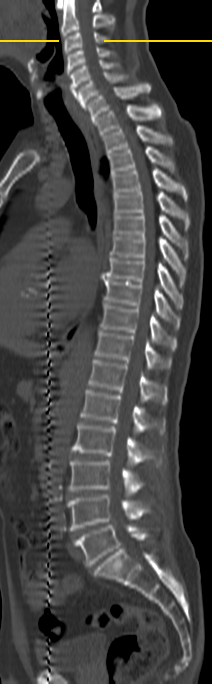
Sagittal CT along the spine; the yellow line, broken over the vertebra, marks the level of the next picture.
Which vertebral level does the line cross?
The slice is at C3.
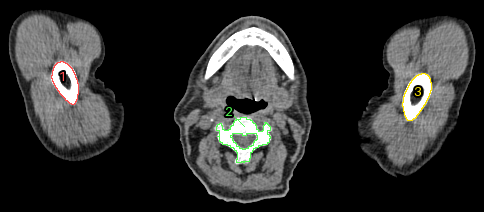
Axial CT, soft-tissue window.
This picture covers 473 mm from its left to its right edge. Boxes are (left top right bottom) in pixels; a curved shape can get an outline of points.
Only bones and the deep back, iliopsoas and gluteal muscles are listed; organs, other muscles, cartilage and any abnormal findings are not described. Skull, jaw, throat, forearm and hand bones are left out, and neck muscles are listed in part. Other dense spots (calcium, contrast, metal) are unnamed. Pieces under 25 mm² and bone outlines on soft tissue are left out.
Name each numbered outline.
1: right humerus
2: C3 vertebra
3: left humerus